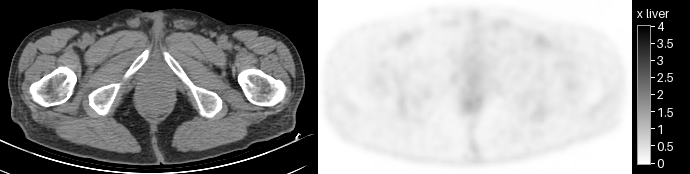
PET/CT with FDG, axial view; CT on the left, PET in inverted gray scale on the right.
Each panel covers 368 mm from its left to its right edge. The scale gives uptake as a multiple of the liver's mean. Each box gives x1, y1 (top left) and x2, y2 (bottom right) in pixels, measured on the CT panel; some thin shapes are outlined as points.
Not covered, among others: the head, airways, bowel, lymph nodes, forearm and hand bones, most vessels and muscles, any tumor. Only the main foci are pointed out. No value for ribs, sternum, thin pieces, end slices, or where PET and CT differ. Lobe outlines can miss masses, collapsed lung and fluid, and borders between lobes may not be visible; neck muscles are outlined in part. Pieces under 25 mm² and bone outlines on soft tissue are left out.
The slice passes through the pelvis.
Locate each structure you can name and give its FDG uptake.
Left gluteus maximus x1=175 y1=111 x2=262 y2=150: mean uptake 0.3 times the liver's. Right gluteus maximus, x1=37 y1=112 x2=137 y2=151, mean uptake 0.2 times the liver's. Left iliopsoas x1=237 y1=50 x2=253 y2=67: mean uptake 0.4 times the liver's. Right iliopsoas x1=60 y1=48 x2=76 y2=66: mean uptake 0.3 times the liver's. The left inferior pubic (ischiopubic) ramus and ischium are at outline 163,51 174,59 195,86 219,97 221,107 213,116 207,117 200,113 194,96 178,80 165,60, mean uptake 0.4 times the liver's. Right ischium x1=89 y1=84 x2=119 y2=115: mean uptake 0.5 times the liver's. The right inferior pubic (ischiopubic) ramus is at outline 146,50 148,51 148,55 144,62 132,74 125,78 125,74 131,65. The left femur is at x1=238 y1=68 x2=286 y2=106, mean uptake 0.3 times the liver's. Right femur, x1=30 y1=66 x2=76 y2=106, mean uptake 0.3 times the liver's.